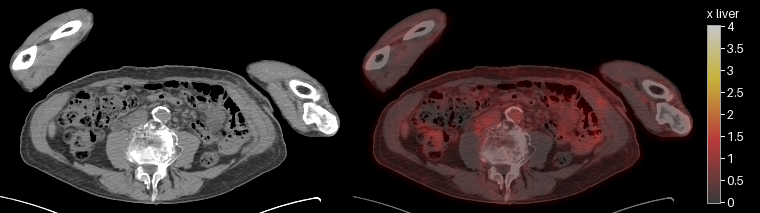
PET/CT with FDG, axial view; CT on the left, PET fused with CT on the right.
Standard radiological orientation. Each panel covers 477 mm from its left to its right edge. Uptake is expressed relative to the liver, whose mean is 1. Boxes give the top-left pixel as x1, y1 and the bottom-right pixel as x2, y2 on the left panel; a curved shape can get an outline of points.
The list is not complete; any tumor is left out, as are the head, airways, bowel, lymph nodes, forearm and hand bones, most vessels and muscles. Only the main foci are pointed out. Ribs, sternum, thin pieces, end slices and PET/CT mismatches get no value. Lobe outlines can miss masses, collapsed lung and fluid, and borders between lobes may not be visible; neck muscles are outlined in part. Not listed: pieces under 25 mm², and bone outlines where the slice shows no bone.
Abdominal level.
| Structure | Location | Uptake |
|---|---|---|
| liver | x1=47 y1=118 x2=56 y2=141 | - |
| aorta | x1=152 y1=107 x2=170 y2=121 | mean uptake 0.8 times the liver's |
| inferior vena cava | x1=132 y1=115 x2=147 y2=125 | mean uptake 0.8 times the liver's |
| left deep back muscles | x1=158 y1=174 x2=199 y2=199 | mean uptake 0.2 times the liver's |
| right deep back muscles | x1=104 y1=178 x2=146 y2=199 | mean uptake 0.3 times the liver's |
| left psoas | x1=177 y1=132 x2=197 y2=165 | mean uptake 0.2 times the liver's |
| right psoas | x1=107 y1=130 x2=127 y2=168 | mean uptake 0.2 times the liver's |
| vertebrae (parts of two levels) | x1=129 y1=125 x2=171 y2=176 and x1=135 y1=167 x2=142 y2=178 and x1=152 y1=171 x2=163 y2=199 and x1=139 y1=172 x2=149 y2=188 | mean uptake 0.4 times the liver's |